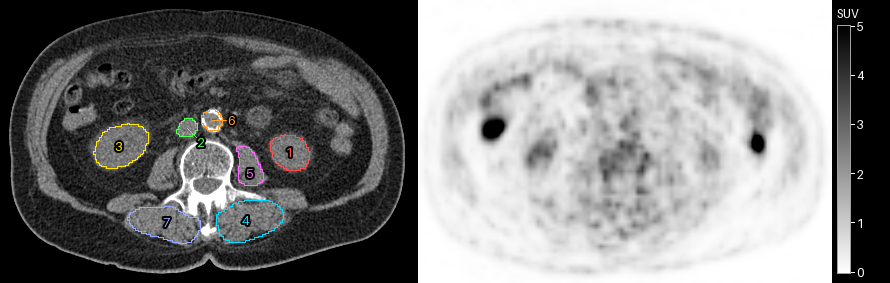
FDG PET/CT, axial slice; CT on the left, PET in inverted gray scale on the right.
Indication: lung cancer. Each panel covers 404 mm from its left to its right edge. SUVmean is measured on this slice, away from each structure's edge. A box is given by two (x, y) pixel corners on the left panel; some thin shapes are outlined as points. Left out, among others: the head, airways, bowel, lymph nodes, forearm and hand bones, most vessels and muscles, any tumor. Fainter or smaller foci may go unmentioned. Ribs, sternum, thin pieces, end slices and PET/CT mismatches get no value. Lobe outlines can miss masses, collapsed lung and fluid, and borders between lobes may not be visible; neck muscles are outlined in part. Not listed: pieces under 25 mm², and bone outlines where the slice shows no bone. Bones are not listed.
Abdominal level.
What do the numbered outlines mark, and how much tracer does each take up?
1: left kidney
2: IVC, mean SUV 1.8
3: right kidney
4: left paraspinal muscles, mean SUV 1.1
5: left psoas muscle, mean SUV 1.4
6: aorta, mean SUV 2.1
7: right paraspinal muscles, mean SUV 1.1
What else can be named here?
Right psoas muscle: (150, 151)-(174, 186); mean SUV 1.5
Further areas of uptake in the abdomen or pelvis: (65, 119)-(85, 138) and (333, 134)-(345, 151); brightest of these: peak above the display maximum of SUV 5.